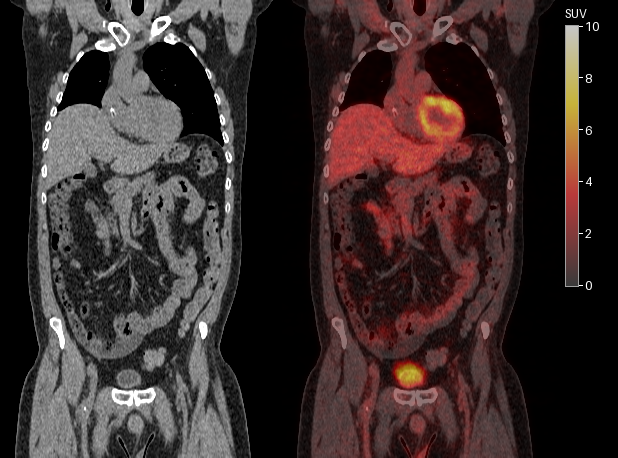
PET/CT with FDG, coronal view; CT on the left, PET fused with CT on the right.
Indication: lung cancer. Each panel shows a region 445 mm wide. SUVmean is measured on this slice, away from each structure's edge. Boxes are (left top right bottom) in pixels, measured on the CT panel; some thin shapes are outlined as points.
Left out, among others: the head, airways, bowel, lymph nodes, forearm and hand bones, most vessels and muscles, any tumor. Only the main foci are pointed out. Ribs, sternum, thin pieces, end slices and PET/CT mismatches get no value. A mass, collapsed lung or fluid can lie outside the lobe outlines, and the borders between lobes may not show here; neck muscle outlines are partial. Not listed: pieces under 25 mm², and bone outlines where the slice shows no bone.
The plane lies in the middle of the trunk.
Structures:
- Bladder: (117 370 140 388); SUV up to 7.2 here
- Gallbladder: (83 163 96 175); mean SUV 1.4
- Liver: (45 103 168 187); mean SUV 3.1
- Lower lobe of the left lung: (211 135 222 144)
- Lower lobe of the right lung: (71 98 97 106) and (57 105 66 110)
- Middle lobe of the right lung: (60 68 107 106); mean SUV 0.4
- Upper lobe of the left lung: (144 43 220 134); mean SUV 0.4
- Upper lobe of the right lung: (75 51 108 76); mean SUV 0.3
- Pancreas: outline 149,171 154,173 154,179 147,181 122,206 120,211 115,211 111,216 116,221 118,236 111,234 107,216 109,212 113,211 112,206 109,204 112,195 118,188 131,182 136,176 144,175; mean SUV 1.9
- Stomach with its contents: (162 143 190 162); mean SUV 1.9
- Left lobe of the thyroid: (134 4 153 31); mean SUV 1.3
- Right lobe of the thyroid: (121 2 133 29); mean SUV 1.3
- Heart muscle: outline 144,96 163,96 176,103 182,116 182,129 177,138 171,142 150,142 141,136 137,127 135,109 140,114 145,129 156,137 168,137 174,132 176,125 174,109 169,104 161,100 146,102 142,98; mean SUV 4.3
- Right atrium: (101 86 132 132); mean SUV 2.0
- Left ventricle: (135 98 175 136); mean SUV 3.9
- Right ventricle: (128 107 136 132)
- Aorta: (112 53 138 102); mean SUV 2.0
- Left external iliac or femoral artery: (176 372 184 389)
- Right external iliac or femoral artery: (87 362 92 374)
- Right femoral artery: (83 400 84 406)
- Left femoral vein: (172 383 179 397)
- Right external iliac or femoral vein: (88 366 97 403); mean SUV 1.5
- Portal or splenic vein: (97 158 110 162)
- Pulmonary artery: (132 71 149 89); mean SUV 1.9
- Right gluteus minimus: (53 334 56 352)
- Left iliopsoas muscle: (188 332 198 386); mean SUV 0.7
- Right iliopsoas muscle: (64 340 86 403); mean SUV 0.7
- Left pubis: (134 389 155 406); mean SUV 1.0
- Left iliac bone: (199 321 206 337)
- Right pubis: (111 389 132 406); mean SUV 1.3
- Right iliac bone: (49 317 63 348); mean SUV 1.0
- Left clavicle: (150 15 169 38); mean SUV 0.6
- Right clavicle: (108 23 128 46); mean SUV 0.9
- Right ribs: (95 41 112 52) and (76 53 82 61) and (62 73 67 82) and (57 92 61 102) and (50 107 55 115) and (45 122 49 130) and (43 139 47 149) and (42 165 45 175) and (42 193 44 202)
- Left ribs: (164 34 179 44) and (189 47 196 55) and (205 69 210 78) and (214 94 218 104) and (219 114 223 125) and (222 131 227 142) and (225 152 231 162) and (226 178 230 189) and (225 203 229 211)